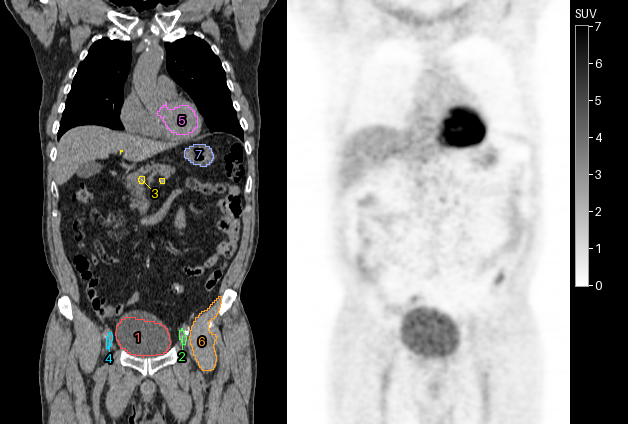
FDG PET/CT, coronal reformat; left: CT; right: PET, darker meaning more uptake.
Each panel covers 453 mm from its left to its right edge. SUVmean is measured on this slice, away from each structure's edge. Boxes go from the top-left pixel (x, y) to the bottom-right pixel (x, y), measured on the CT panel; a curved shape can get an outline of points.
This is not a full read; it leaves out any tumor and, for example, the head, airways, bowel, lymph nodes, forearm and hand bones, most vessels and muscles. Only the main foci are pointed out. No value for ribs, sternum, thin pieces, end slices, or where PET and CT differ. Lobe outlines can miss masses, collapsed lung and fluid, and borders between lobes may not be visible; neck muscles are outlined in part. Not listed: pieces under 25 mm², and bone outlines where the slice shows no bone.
The plane lies in the middle of the trunk.
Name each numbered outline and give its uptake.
1: urinary bladder, peak SUV 5.1 in this picture
2: left external iliac or femoral vein
3: portal and splenic vein
4: right external iliac or femoral vein
5: left ventricle, above SUV 7, the top of the scale
6: left iliopsoas, SUVmean 0.8
7: stomach, SUVmean 1.9, below the liver
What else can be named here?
Gallbladder: (76, 161) to (101, 177); SUVmean 1.3, below the liver
Liver: (55, 126) to (172, 185); SUVmean 2.3
Left lower lobe: (210, 122) to (242, 138)
Right lower lobe: (57, 128) to (66, 138)
Right middle lobe: (59, 86) to (122, 128); SUVmean 0.4, well below the liver
Left upper lobe: (165, 36) to (237, 127); SUVmean 0.2, well below the liver
Right upper lobe: (71, 38) to (130, 87); SUVmean 0.2, well below the liver
Pancreas: outline (152, 163) (168, 165) (173, 167) (175, 172) (168, 177) (163, 177) (152, 170) (139, 175) (137, 178) (138, 187) (136, 188) (140, 195) (140, 209) (137, 207) (132, 209) (129, 205) (130, 189) (126, 188) (124, 180) (127, 174); SUVmean 1.3, below the liver
Myocardium: outline (172, 98) (189, 99) (197, 105) (203, 118) (200, 132) (189, 140) (167, 138) (157, 127) (155, 114) (162, 118) (168, 130) (176, 135) (188, 135) (198, 127) (198, 116) (188, 104) (179, 104) (173, 108) (168, 108) (167, 101); SUVmean 5.3, well above the liver
Right atrium: (120, 92) to (150, 132); SUVmean 1.8, below the liver
Right ventricle: (144, 116) to (162, 136); SUVmean 4.4, above the liver
Aorta: (132, 45) to (162, 110); SUVmean 1.3, below the liver
Left iliac or femoral artery: (182, 323) to (189, 335)
Right external iliac or femoral artery: (102, 326) to (110, 337)
Main pulmonary artery: (157, 75) to (174, 98); SUVmean 1.4, below the liver
Right iliopsoas: (73, 311) to (101, 372); SUVmean 0.8
Left pubic bone: (148, 347) to (176, 374); SUVmean 1.5
Left ilium: (219, 289) to (236, 314) and (209, 321) to (212, 327); SUVmean 0.8
Right pubic bone: (120, 351) to (145, 374); SUVmean 1.6
Right ilium: (59, 295) to (72, 318); SUVmean 0.9
Left clavicle: (156, 9) to (179, 33); SUVmean 1.6
Right clavicle: (107, 11) to (137, 33); SUVmean 2.2
Right humerus: (40, 0) to (47, 3)
Sternum: (151, 24) to (159, 33) and (137, 28) to (140, 33) and (163, 36) to (165, 40)
Right ribs: (107, 26) to (126, 38) and (92, 36) to (101, 40) and (80, 51) to (86, 59) and (69, 68) to (75, 78) and (64, 84) to (70, 93) and (59, 103) to (64, 112) and (52, 122) to (58, 132) and (50, 146) to (56, 158) and (51, 180) to (56, 194)
Left ribs: (166, 28) to (185, 40) and (195, 32) to (203, 38) and (212, 45) to (218, 53) and (222, 62) to (228, 70) and (226, 81) to (232, 91) and (233, 101) to (239, 110) and (240, 118) to (246, 130) and (245, 141) to (250, 153) and (246, 176) to (250, 190)
Increased uptake in or close to the urinary bladder lies at (123, 332) to (157, 354), (129, 311) to (158, 327) and (153, 325) to (168, 346); highest among them: peak SUV 5.1 in this picture.